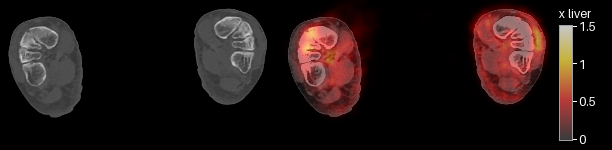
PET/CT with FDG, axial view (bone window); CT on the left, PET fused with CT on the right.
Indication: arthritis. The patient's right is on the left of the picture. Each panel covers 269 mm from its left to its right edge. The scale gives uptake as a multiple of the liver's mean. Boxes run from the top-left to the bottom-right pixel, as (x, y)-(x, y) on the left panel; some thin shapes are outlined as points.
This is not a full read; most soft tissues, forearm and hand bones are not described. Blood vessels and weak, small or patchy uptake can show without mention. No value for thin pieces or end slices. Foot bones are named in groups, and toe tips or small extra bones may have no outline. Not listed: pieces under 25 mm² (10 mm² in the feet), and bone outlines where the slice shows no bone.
Ankle or foot level.
| Structure | Location | Uptake |
|---|---|---|
| left tarsal bones | (214, 15)-(254, 74) | mean uptake 0.3 times the liver's |
| right tarsal bones | (19, 26)-(58, 86) | mean uptake 0.3 times the liver's away from the foci |
Focal uptake in the right tarsal bones, at (30, 30)-(34, 36): peak uptake 0.9 times the liver's mean. A focus of increased uptake lies in the left ankle or foot, next to the left tarsal bones, at (256, 31)-(261, 49); peak uptake 0.9 times the liver's mean. There is a focus of increased uptake in the right tarsal bones (peak uptake 0.9 times the liver's mean), at (25, 44)-(31, 50). A blood vessel, other physiologic uptake, inflammation or a lesion can look like this.